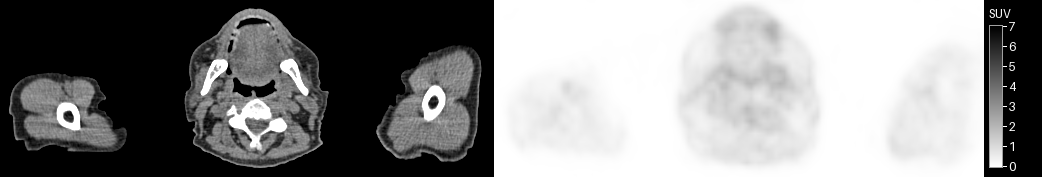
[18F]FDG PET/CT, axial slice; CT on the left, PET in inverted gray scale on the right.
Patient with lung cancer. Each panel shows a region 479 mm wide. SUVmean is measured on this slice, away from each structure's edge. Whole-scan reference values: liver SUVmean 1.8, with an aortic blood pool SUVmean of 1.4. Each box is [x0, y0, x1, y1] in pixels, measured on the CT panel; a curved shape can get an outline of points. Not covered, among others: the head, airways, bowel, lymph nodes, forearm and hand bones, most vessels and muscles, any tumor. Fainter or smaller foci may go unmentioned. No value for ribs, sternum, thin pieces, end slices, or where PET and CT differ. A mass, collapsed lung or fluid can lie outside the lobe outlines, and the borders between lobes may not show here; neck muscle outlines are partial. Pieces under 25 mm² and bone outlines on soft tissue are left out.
Level of the middle cervical spine.
| Structure | Location | Uptake |
|---|---|---|
| left humerus | [422, 86, 444, 121] | SUVmean 0.7 |
| right humerus | [57, 103, 80, 130] | SUVmean 0.6 |
| cervical vertebrae (parts of two levels) | outline 254,99 264,102 270,115 265,118 245,117 249,132 259,135 271,122 285,127 282,131 269,129 263,132 259,136 260,148 251,146 251,136 244,129 229,123 229,119 234,117 228,114 232,106 239,115 and [272, 118, 285, 126] | SUVmean 1.4 |